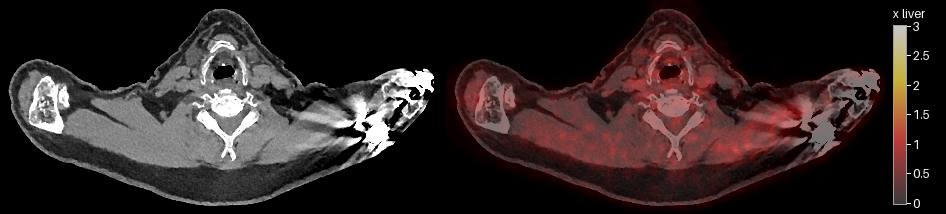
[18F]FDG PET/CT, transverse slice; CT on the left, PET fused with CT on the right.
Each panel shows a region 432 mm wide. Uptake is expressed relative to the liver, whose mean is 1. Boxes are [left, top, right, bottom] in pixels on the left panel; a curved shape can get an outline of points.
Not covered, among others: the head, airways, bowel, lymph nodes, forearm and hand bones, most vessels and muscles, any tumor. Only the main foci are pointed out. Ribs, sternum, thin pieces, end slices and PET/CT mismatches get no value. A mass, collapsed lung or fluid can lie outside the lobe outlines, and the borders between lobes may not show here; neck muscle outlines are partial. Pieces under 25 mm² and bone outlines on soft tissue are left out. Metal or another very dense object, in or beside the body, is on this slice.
Middle of the neck.
| Structure | Location | Uptake |
|---|---|---|
| left deep back muscles (part) | [238, 131, 260, 157] | mean uptake 0.5 times the liver's |
| right deep back muscles (part) | [190, 135, 217, 158] | mean uptake 0.4 times the liver's |
| left clavicle | [354, 92, 380, 111] | - |
| right clavicle | [57, 86, 76, 108] | - |
| right scapula | [31, 75, 65, 139] | mean uptake 0.2 times the liver's |
| cervical vertebrae (parts of two levels) | [197, 95, 253, 116] and outline 200,112 211,118 226,138 233,137 243,120 252,113 257,112 259,119 254,128 236,138 231,148 225,148 219,137 202,128 197,119 | mean uptake 0.5 times the liver's |